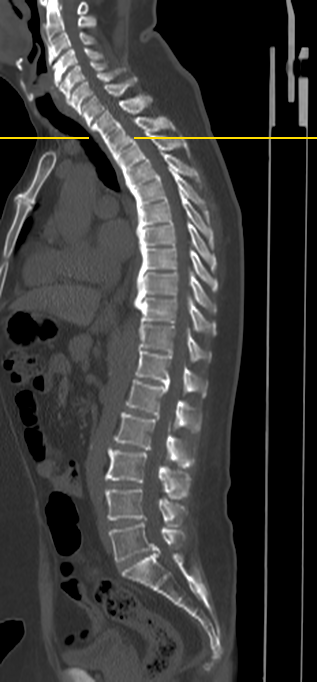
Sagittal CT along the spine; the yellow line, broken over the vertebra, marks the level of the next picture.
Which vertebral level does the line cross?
The line runs through the body of T2.
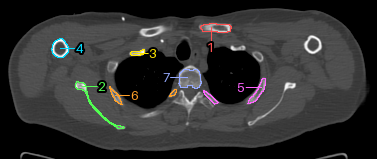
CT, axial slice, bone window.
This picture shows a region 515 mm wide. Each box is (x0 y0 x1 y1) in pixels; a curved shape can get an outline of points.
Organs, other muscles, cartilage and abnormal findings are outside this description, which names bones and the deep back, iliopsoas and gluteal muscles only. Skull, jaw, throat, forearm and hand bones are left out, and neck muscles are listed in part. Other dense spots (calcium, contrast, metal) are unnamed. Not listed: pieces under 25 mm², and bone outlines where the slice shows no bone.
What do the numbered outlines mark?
1: left clavicle
2: right scapula
3: right 1st rib
4: right humerus
5: left 3rd rib
6: right 3rd rib
7: T2 vertebra
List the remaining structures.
Part of T1: (185 66 196 68)
Part of T3: outline 181,90 190,101 200,92 212,106 205,106 198,101 190,109 188,116 184,106 172,102
Left 1st rib: (231 45 245 49)
Left 2nd rib: (253 51 263 61)
Right 2nd rib: (107 61 117 71)
Right 4th rib: (140 111 161 117)
Right clavicle: (139 25 170 36)
Left humerus: (304 35 321 53)
Left scapula: outline 287,81 294,82 295,86 285,91 280,102 269,113 253,124 248,124 249,121 264,114 279,101
Left deep back muscles: (192 105 212 122)
Right deep back muscles: (165 105 185 124)